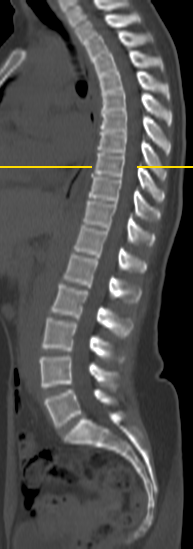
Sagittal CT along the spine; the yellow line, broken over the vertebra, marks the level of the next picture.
The line runs through the body of T9.
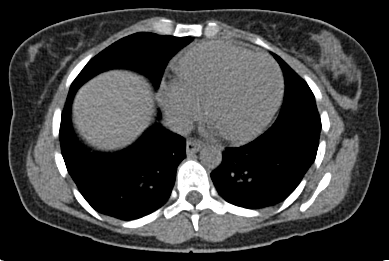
Transverse CT slice, soft-tissue window.
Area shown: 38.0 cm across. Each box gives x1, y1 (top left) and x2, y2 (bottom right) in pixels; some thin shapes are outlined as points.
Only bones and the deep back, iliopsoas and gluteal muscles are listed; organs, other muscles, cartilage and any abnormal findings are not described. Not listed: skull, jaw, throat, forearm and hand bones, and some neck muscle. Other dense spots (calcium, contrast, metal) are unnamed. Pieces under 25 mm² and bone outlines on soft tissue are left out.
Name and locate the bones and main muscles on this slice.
On this slice:
- Part of T8: x1=192 y1=214 x2=197 y2=229
- T9 vertebra: x1=164 y1=162 x2=225 y2=216
- Left 4th rib: x1=255 y1=39 x2=269 y2=48
- Left 5th rib: x1=306 y1=77 x2=320 y2=99
- Left 6th rib: x1=321 y1=113 x2=328 y2=132
- Left 7th rib: x1=315 y1=142 x2=323 y2=167
- Left 8th rib: x1=276 y1=182 x2=303 y2=212
- Left 9th rib: x1=211 y1=189 x2=255 y2=215
- Right 5th rib: x1=65 y1=57 x2=89 y2=85
- Right 6th rib: x1=53 y1=109 x2=60 y2=136
- Right 7th rib: x1=56 y1=154 x2=66 y2=176
- Right 8th rib: x1=75 y1=191 x2=101 y2=219
- Right 9th rib: x1=124 y1=206 x2=167 y2=227 and x1=172 y1=191 x2=176 y2=199
- Sternum: x1=174 y1=25 x2=202 y2=36
- Left scapula: x1=301 y1=173 x2=330 y2=210
- Left deep back muscles: x1=199 y1=213 x2=243 y2=238
- Right deep back muscles: x1=152 y1=214 x2=191 y2=238